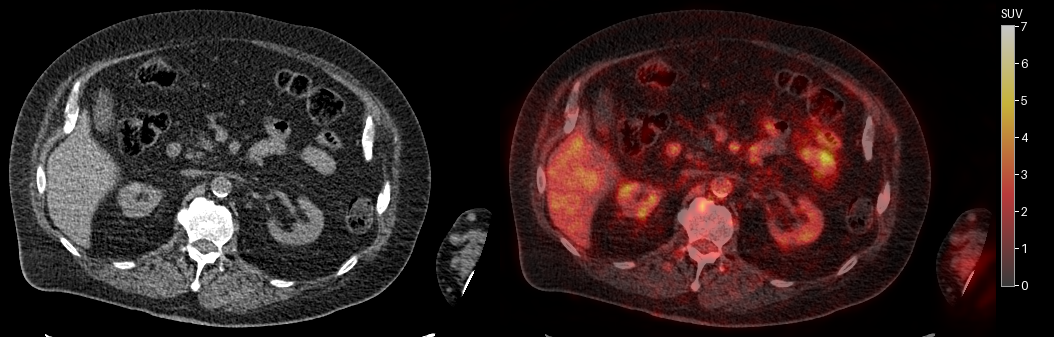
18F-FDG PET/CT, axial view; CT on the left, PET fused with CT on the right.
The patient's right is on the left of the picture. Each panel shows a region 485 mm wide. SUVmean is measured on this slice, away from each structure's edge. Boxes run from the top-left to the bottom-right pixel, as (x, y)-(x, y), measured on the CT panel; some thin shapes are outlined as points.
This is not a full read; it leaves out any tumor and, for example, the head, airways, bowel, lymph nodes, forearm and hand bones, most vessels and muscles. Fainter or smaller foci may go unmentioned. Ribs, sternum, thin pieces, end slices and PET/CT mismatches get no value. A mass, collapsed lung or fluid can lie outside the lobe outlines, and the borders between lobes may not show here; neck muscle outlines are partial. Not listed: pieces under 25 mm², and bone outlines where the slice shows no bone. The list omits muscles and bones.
Abdominal level.
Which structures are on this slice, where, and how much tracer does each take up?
Gallbladder, (95, 95)-(112, 130), mean SUV 0.6. Left kidney, (267, 197)-(323, 245), mean SUV 2.5. Right kidney (118, 182)-(161, 216): mean SUV 2.7. Liver, (47, 111)-(118, 247), mean SUV 2.6. Pancreas, (187, 131)-(212, 157), mean SUV 0.7. The aorta is at (210, 175)-(232, 196), mean SUV 2.5. IVC: (184, 169)-(200, 176).
Further areas of uptake in the abdomen or pelvis: (321, 153)-(331, 162); SUV up to 5.2 here.